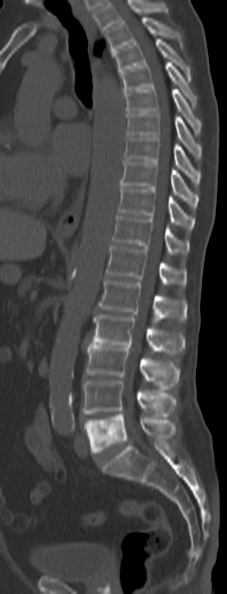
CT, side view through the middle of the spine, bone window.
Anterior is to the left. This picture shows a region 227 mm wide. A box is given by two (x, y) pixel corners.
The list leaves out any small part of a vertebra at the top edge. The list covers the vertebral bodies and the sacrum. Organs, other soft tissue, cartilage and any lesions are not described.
Vertebral bodies, top to bottom:
- T1: (87, 0)-(95, 8) (only partly shown)
- T2: (94, 7)-(118, 27)
- T3: (107, 26)-(131, 46)
- T4: (115, 45)-(143, 67)
- T5: (123, 66)-(153, 87)
- T6: (126, 89)-(157, 110)
- T7: (127, 114)-(158, 134)
- T8: (124, 138)-(158, 161)
- T9: (123, 163)-(157, 187)
- T10: (120, 189)-(156, 215)
- T11: (113, 219)-(153, 245)
- T12: (107, 249)-(146, 278)
- L1: (102, 282)-(140, 311)
- L2: (94, 318)-(133, 344)
- L3: (87, 344)-(126, 374)
- L4: (84, 381)-(122, 413)
- L5: (86, 415)-(125, 451)
- Sacrum and coccyx: (102, 441)-(209, 584)